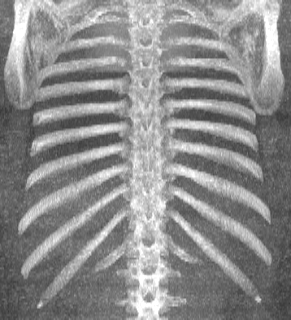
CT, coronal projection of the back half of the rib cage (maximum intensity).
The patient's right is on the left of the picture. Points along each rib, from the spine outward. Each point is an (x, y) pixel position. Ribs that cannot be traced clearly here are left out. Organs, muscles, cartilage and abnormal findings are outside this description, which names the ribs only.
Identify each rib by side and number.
Right 1st rib: (117, 7) (96, 12)
Right 2nd rib: (116, 19) (96, 22)
Right 3rd rib: (116, 41) (95, 41) (74, 44)
Right 4th rib: (116, 60) (95, 62) (75, 65)
Right 5th rib: (116, 85) (95, 85) (75, 87)
Right 6th rib: (116, 107) (95, 108) (75, 110)
Right 7th rib: (117, 127) (96, 130) (75, 134)
Right 8th rib: (117, 148) (97, 153) (76, 160)
Right 9th rib: (117, 170) (97, 178) (76, 189)
Right 10th rib: (118, 191) (97, 206) (76, 222)
Right 11th rib: (118, 217) (97, 239) (76, 263)
Right 12th rib: (118, 252) (97, 267)
Left 1st rib: (175, 6) (196, 12)
Left 2nd rib: (175, 19) (196, 22)
Left 3rd rib: (174, 41) (195, 41) (216, 45)
Left 4th rib: (175, 61) (196, 62) (216, 64)
Left 5th rib: (175, 83) (195, 82) (216, 85)
Left 6th rib: (175, 105) (195, 104) (216, 106)
Left 7th rib: (175, 122) (196, 125) (217, 129)
Left 8th rib: (176, 146) (196, 148) (217, 154)
Left 9th rib: (176, 169) (197, 176) (218, 186)
Left 10th rib: (176, 191) (197, 205) (218, 217)
Left 11th rib: (176, 216) (197, 238) (218, 256)
Left 12th rib: (176, 250) (197, 260)